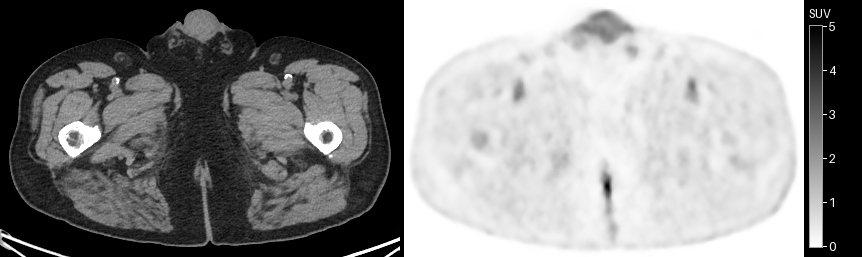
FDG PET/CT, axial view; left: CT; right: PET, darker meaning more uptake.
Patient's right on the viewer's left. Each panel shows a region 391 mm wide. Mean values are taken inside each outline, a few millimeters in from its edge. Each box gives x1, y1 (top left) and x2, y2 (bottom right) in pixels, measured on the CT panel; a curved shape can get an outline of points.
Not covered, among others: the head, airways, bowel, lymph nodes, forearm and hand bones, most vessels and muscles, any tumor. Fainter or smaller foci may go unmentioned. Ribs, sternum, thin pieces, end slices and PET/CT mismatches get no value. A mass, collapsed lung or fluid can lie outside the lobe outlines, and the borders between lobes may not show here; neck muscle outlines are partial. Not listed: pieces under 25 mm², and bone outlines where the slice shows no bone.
Upper thighs.
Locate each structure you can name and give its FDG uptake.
The left gluteus maximus is at x1=253 y1=168 x2=344 y2=225, SUVmean about 0.6. Right gluteus maximus, x1=60 y1=171 x2=167 y2=228, SUVmean about 0.6. Left femur x1=304 y1=121 x2=342 y2=154: SUVmean about 0.6. The right femur is at x1=58 y1=121 x2=99 y2=156, SUVmean about 1.0.